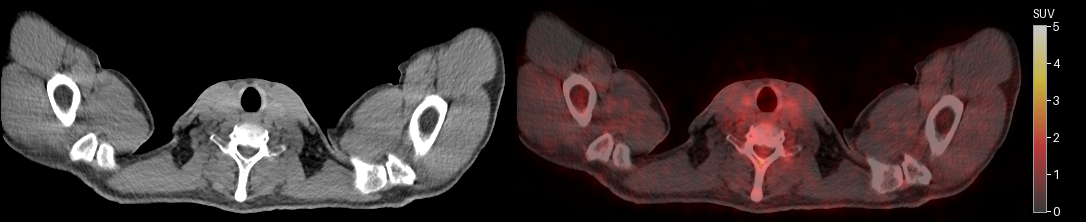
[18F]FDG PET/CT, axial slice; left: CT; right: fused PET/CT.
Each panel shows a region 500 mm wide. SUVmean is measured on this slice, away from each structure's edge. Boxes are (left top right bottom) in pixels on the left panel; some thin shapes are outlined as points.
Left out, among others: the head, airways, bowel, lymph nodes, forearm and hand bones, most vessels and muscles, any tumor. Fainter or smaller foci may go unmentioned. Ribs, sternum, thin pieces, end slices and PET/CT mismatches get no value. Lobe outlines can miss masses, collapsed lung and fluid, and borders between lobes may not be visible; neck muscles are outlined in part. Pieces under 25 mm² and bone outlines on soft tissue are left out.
Lower neck.
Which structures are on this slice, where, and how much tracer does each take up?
| Structure | Location | Uptake |
|---|---|---|
| left thyroid lobe | (266 101 276 113) | - |
| right thyroid lobe | (229 96 239 108) | - |
| left deep back muscles (part) | (251 163 279 191) | SUVmean about 0.7 |
| right deep back muscles (part) | (206 155 234 185) | SUVmean about 0.5 |
| left clavicle | (350 157 386 192) | SUVmean about 0.5 |
| right clavicle | (97 143 116 168) | SUVmean about 0.4 |
| left humerus | (407 95 445 158) | SUVmean about 0.5 |
| right humerus | (48 74 80 127) | SUVmean about 0.8 |
| left scapula | (385 154 415 184) | SUVmean about 0.5 |
| right scapula | (69 134 97 162) | SUVmean about 0.7 |
| cervical vertebra | outline 235,126 250,127 258,134 267,132 265,145 269,149 285,147 273,156 261,156 248,169 242,200 235,197 240,183 240,166 231,154 224,153 211,139 211,135 216,135 230,143 | SUVmean about 1.5 |